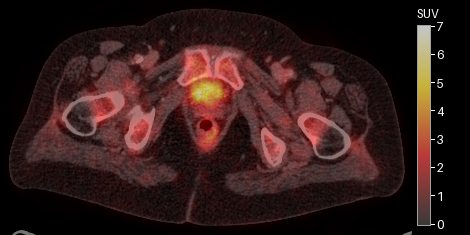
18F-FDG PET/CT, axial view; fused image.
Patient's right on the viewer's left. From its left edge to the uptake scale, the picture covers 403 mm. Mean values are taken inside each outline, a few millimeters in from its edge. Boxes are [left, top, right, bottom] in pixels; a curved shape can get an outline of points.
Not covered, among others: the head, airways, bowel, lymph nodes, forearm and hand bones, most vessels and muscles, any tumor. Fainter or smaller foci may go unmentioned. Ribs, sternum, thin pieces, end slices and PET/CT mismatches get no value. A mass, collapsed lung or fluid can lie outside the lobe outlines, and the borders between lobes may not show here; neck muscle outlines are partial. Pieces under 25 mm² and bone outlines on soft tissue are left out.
Pelvis.
Outlined structures:
Urinary bladder: [195, 82, 219, 92]
Left femoral artery: [286, 70, 293, 77]
Right femoral artery: [134, 55, 142, 62]
Right femoral vein: [146, 55, 153, 63]
Left gluteus maximus: [229, 154, 370, 194]; SUVmean about 0.6
Right gluteus maximus: [40, 130, 171, 183]; SUVmean about 0.6
Left iliopsoas: [298, 81, 323, 108]; SUVmean about 1.0
Right iliopsoas: [100, 61, 129, 85]; SUVmean about 0.9
Left pubic bone: [215, 52, 243, 89]; SUVmean about 2.4
Left ischium: [261, 127, 285, 166]; SUVmean about 1.8
Right pubic bone: [177, 49, 210, 85]; SUVmean about 2.6
Right ischium: [124, 109, 154, 149]; SUVmean about 2.0
Left femur: [297, 112, 349, 158]; SUVmean about 1.1
Right femur: [62, 91, 124, 135]; SUVmean about 1.1